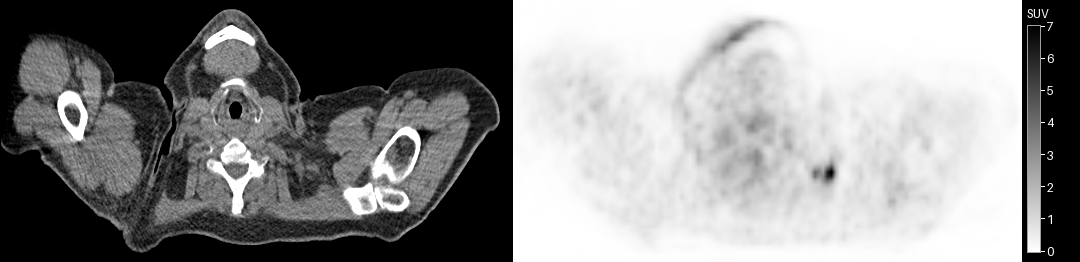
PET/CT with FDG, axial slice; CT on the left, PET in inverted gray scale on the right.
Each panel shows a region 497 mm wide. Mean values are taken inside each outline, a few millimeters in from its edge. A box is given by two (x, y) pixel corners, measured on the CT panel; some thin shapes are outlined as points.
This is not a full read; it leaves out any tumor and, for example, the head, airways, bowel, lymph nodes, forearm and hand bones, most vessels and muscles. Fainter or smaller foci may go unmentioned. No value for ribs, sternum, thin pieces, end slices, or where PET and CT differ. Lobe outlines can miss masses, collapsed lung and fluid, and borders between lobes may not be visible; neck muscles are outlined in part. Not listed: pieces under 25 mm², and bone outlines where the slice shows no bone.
Level of the middle cervical spine.
Outlined structures:
- Left paraspinal muscles (part): (246, 180)-(271, 209); mean SUV 1.3
- Right paraspinal muscles (part): (200, 180)-(227, 206); mean SUV 1.4
- Left clavicle: (342, 184)-(376, 213); mean SUV 0.8
- Left humerus: (371, 126)-(420, 185); mean SUV 0.7
- Right humerus: (58, 90)-(86, 140); mean SUV 0.8
- Left scapula: (372, 180)-(408, 211); mean SUV 1.2
- Cervical vertebrae (parts of two levels): (224, 139)-(244, 158) and (207, 146)-(212, 153) and outline (245, 152) (249, 152) (249, 159) (253, 162) (264, 157) (268, 157) (268, 161) (264, 163) (263, 173) (250, 177) (243, 186) (240, 211) (233, 213) (232, 188) (225, 177) (207, 168) (207, 162) (220, 163) (229, 177) (238, 180) (249, 170) (248, 162) (238, 161) and (221, 154)-(231, 162); mean SUV 1.8
A focus of increased uptake lies at the level of the middle of the neck, far left of the midline, at (299, 161)-(322, 184); peak above the display maximum of SUV 7. Focal uptake at the level of the middle of the neck, over 4 cm in front of the spine, at (202, 25)-(240, 51): SUV up to 4.1 here. A focus of increased uptake lies at the level of the middle of the neck, near the midline, in front of the spine, at (233, 116)-(252, 132); SUV up to 3.4 here.